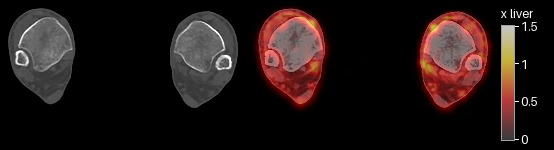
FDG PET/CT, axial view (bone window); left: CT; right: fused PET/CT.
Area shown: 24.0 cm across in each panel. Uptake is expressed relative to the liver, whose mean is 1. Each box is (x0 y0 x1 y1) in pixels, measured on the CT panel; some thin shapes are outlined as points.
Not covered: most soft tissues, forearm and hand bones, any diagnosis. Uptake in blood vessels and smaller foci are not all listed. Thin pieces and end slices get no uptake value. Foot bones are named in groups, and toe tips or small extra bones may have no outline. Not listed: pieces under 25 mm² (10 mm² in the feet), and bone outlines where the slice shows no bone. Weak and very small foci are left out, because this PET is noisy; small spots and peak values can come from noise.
Ankle or foot level.
[{"structure": "left fibula", "location": "(215 54 231 70)"}, {"structure": "right fibula", "location": "(14 49 29 67)"}, {"structure": "left tibia", "location": "(174 20 225 73)", "uptake": "mean uptake 0.1 times the liver's"}, {"structure": "right tibia", "location": "(17 17 72 71)", "uptake": "mean uptake 0.1 times the liver's"}]